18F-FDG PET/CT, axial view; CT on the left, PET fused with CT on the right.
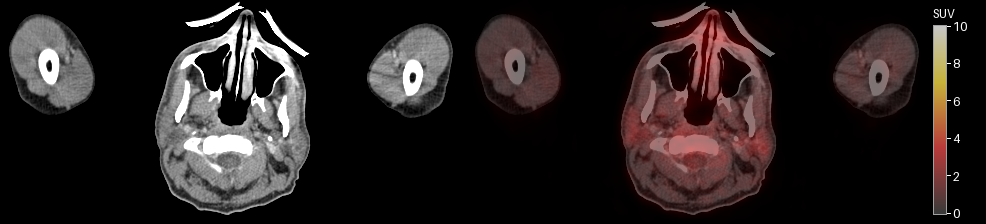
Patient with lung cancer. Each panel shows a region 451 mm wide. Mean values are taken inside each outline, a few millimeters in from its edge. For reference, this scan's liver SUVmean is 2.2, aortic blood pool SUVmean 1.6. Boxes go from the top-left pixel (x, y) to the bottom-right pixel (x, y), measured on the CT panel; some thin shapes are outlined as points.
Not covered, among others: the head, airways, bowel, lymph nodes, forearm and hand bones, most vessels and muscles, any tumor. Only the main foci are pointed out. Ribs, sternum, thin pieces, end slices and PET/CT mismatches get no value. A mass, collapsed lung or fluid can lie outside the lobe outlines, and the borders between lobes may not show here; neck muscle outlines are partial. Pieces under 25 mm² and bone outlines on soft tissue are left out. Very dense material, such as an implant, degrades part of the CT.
Level of the upper cervical spine.
Left humerus (403, 59) to (422, 95): SUVmean about 0.4. Right humerus (39, 48) to (58, 84): SUVmean about 0.4. Cervical vertebrae (parts of two levels), (217, 135) to (245, 151) and (203, 137) to (217, 153) and (184, 138) to (199, 151), SUVmean about 1.9.